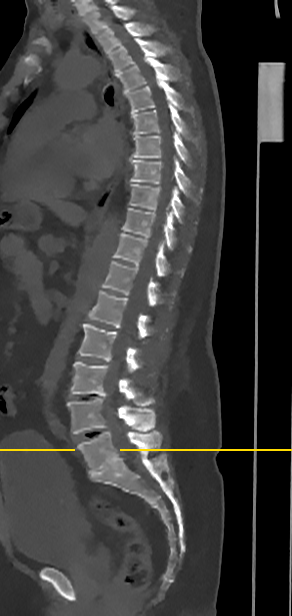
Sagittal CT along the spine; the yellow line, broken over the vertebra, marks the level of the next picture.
The line runs through the body of L5.
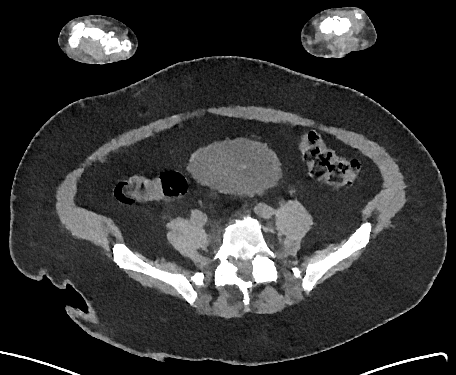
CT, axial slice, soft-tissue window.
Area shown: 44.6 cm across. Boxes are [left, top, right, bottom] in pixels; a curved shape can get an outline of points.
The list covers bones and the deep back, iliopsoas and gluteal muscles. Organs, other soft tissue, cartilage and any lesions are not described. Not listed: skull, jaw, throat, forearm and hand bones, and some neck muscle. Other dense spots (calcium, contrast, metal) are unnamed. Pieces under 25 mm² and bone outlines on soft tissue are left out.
L5 vertebra at [216, 220, 271, 259] and outline 228,269 232,270 234,277 245,284 250,284 247,286 247,303 243,300 245,295 242,289 236,283 225,283 224,285 220,283 and [257, 266, 273, 282]. Left ilium: outline 366,221 371,223 368,242 332,265 310,291 306,291 302,284 308,266 341,249. The right ilium is at outline 114,243 124,244 139,260 154,269 184,277 196,294 195,300 186,302 169,283 117,265 113,260. The sacrum is at [191, 272, 204, 285] and [292, 267, 299, 276]. The left deep back muscles are at [253, 282, 300, 312]. Right deep back muscles: [199, 287, 241, 317]. Left gluteus medius: [325, 255, 358, 277]. The right gluteus medius is at [128, 272, 177, 295]. The left psoas is at [273, 202, 309, 244]. Right psoas at [168, 219, 207, 255]. Right iliacus at [150, 259, 178, 271].